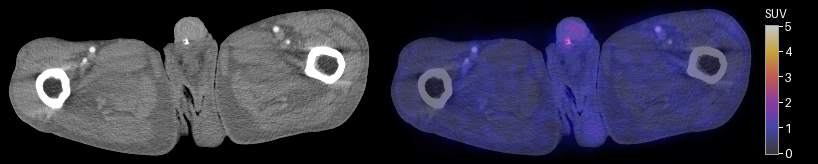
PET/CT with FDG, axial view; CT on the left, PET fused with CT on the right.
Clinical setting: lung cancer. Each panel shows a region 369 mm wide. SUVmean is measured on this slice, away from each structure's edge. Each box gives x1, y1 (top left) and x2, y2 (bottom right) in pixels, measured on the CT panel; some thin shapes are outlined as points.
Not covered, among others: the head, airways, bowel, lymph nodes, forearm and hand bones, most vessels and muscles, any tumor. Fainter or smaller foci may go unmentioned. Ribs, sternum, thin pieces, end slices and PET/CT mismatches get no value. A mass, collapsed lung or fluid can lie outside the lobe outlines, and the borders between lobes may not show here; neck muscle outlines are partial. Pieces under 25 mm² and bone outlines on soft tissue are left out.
Upper thighs.
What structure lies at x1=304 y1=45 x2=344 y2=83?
Left femur, SUVmean 0.3.
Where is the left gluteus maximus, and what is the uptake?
At x1=261 y1=96 x2=336 y2=129; SUVmean 0.6.
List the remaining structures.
Right femur: x1=36 y1=68 x2=69 y2=109; SUVmean 0.2
Right gluteus maximus: x1=69 y1=116 x2=146 y2=142; SUVmean 0.5